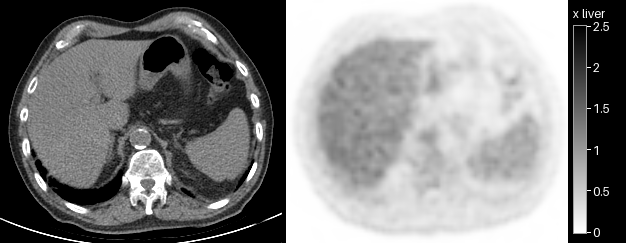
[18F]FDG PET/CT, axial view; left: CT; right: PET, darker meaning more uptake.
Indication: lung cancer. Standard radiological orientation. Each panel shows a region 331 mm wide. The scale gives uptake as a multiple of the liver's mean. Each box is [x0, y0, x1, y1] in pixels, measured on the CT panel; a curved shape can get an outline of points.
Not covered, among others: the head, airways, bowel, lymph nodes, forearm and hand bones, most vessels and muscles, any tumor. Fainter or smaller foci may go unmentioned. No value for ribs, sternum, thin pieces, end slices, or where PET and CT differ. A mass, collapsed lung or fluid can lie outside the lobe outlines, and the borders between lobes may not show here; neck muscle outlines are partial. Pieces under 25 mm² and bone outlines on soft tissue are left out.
Level of the lung bases and upper abdomen.
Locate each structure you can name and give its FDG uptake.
Left adrenal gland: [173, 134, 180, 147]. The right adrenal gland is at [108, 133, 115, 159]. Liver, [29, 39, 152, 186], here 1.0 times the whole liver's mean. The left lower lobe is at [241, 171, 248, 182]. Right lower lobe at outline 118,175 120,175 119,187 113,193 113,195 107,199 100,201 98,195 90,195 89,192 92,190 91,189 84,192 83,191 86,189 102,188 111,183 and [50, 179, 60, 191] and [36, 161, 44, 176] and [64, 198, 86, 204]. Spleen [186, 107, 249, 181]: mean uptake 0.8 times the liver's. Stomach, [137, 34, 190, 90], mean uptake 0.4 times the liver's. Aorta, [130, 129, 151, 146], mean uptake 0.9 times the liver's. Inferior vena cava: [109, 120, 122, 129]. Left deep back muscles [155, 198, 201, 219]: mean uptake 0.3 times the liver's. Right deep back muscles [95, 199, 142, 223]: mean uptake 0.3 times the liver's. Vertebrae (parts of two levels), [126, 150, 167, 205] and [138, 193, 157, 214], mean uptake 0.7 times the liver's. Right ribs at [28, 77, 36, 92] and [21, 108, 26, 120] and [22, 139, 29, 155] and [35, 173, 45, 190] and [65, 202, 86, 212]. The left ribs are at [236, 61, 247, 75] and [251, 94, 258, 106] and [256, 123, 261, 139] and [247, 163, 256, 179] and [209, 200, 228, 208].